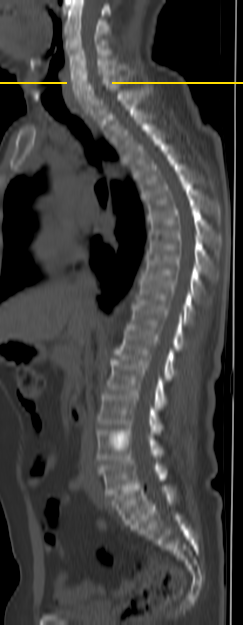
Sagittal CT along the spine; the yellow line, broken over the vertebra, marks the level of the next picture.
The line crosses the C6 vertebral body.
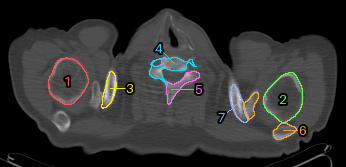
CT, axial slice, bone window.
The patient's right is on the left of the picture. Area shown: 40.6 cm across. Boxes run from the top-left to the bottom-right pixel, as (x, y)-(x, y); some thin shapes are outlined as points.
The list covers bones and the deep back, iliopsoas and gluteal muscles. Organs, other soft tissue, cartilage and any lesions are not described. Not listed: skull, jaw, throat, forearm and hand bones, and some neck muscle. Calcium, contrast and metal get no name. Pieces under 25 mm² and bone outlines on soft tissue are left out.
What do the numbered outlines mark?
1: right humerus
2: left humerus
3: right clavicle
4: C6 vertebra
5: C7 vertebra
6: left scapula
7: left clavicle
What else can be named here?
Right scapula: (52, 110)-(69, 130) and (89, 82)-(102, 109)
Left deep back muscles (part): (176, 95)-(196, 120)
Right deep back muscles (part): (142, 89)-(162, 116)